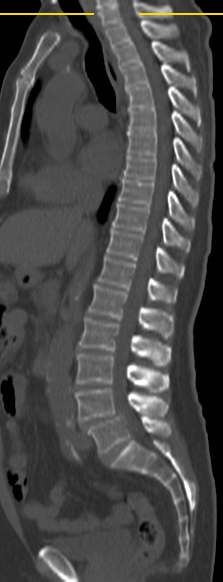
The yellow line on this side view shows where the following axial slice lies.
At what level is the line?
The line runs through the body of T1.
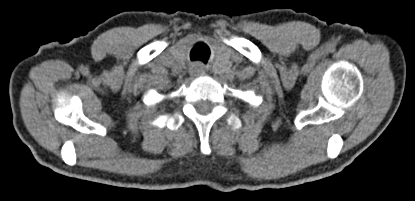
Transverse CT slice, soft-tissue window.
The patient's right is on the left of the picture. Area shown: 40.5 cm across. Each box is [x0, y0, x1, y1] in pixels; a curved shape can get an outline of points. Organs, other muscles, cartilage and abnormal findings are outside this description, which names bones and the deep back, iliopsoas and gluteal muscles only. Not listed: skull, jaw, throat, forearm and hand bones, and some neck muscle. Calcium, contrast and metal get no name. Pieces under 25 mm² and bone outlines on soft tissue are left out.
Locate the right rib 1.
At [143, 91, 163, 104] and [171, 89, 181, 95].
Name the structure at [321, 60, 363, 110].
Left humerus.
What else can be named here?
Right paraspinal muscles: [169, 123, 196, 150]
Left clavicle: [223, 37, 261, 62]
Part of T2: [168, 114, 182, 128] and [228, 116, 239, 127]
Left rib 1: [225, 87, 261, 105]
T1: outline 185,106 195,109 200,116 207,116 217,106 227,109 208,129 210,152 202,152 199,129 183,111 and [186, 77, 222, 101]
Right clavicle: [137, 41, 167, 64]
Right humerus: [53, 91, 73, 107]
Left paraspinal muscles: [211, 123, 235, 152]
Right rib 2: [153, 115, 169, 125]
Right scapula: [54, 96, 105, 135] and [61, 139, 75, 164]
Left scapula: [295, 96, 344, 128] and [327, 134, 342, 157]